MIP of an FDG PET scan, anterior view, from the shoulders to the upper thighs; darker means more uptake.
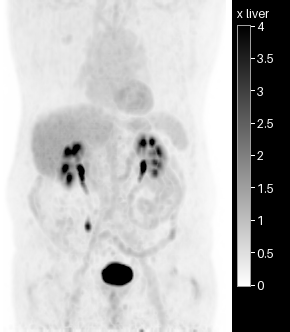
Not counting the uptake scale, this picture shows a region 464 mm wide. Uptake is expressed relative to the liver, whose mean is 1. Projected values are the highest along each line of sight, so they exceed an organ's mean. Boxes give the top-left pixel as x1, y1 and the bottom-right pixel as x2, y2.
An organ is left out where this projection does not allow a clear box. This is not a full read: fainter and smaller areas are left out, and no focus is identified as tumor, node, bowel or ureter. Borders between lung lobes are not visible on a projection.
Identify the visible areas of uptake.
[{"structure": "heart", "location": "x1=81 y1=66 x2=154 y2=120", "uptake": "peak uptake 1.3 times the liver's mean"}, {"structure": "liver", "location": "x1=29 y1=106 x2=118 y2=185", "uptake": "projected value about 1.1 x the liver's mean"}, {"structure": "spleen", "location": "x1=139 y1=112 x2=188 y2=155", "uptake": "projected value about 0.7 x the liver's mean"}, {"structure": "left kidney", "location": "x1=129 y1=129 x2=169 y2=185", "uptake": "peak above 4 times the liver's mean, the top of the scale"}, {"structure": "right kidney", "location": "x1=52 y1=136 x2=88 y2=192", "uptake": "peak above 4 times the liver's mean, the top of the scale"}, {"structure": "urinary bladder", "location": "x1=98 y1=259 x2=134 y2=287", "uptake": "peak above 4 times the liver's mean, the top of the scale"}]
Further increased uptake at x1=84 y1=221 x2=91 y2=230 (peak uptake 3.8 times the liver's mean) lies outside the named organs, though on this projection it may overlap them.